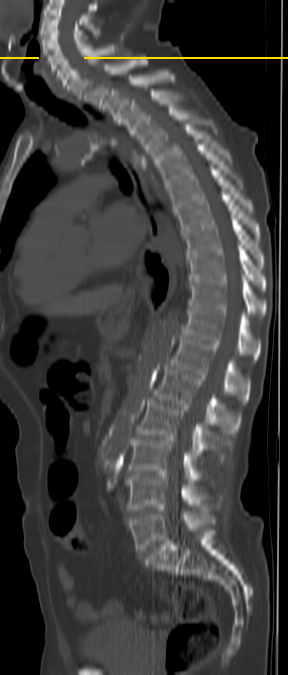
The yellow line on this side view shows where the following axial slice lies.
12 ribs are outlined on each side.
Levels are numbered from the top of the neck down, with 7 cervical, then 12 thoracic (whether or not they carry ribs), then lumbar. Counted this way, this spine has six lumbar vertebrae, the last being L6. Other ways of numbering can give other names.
The slice is at C5.
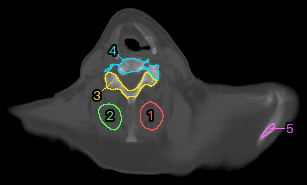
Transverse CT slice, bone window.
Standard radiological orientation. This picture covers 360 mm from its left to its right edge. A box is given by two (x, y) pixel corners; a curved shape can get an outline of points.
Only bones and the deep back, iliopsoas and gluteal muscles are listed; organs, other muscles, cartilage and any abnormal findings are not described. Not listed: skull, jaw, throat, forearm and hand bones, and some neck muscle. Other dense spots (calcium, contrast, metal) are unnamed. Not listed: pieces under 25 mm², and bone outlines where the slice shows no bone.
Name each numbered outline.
1: left deep back muscles (part)
2: right deep back muscles (part)
3: C6 vertebra
4: C5 vertebra
5: left scapula
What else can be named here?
Part of C7: (127, 97)-(134, 102)
Part of T1: (127, 136)-(135, 141)
Left clavicle: (264, 95)-(271, 103)